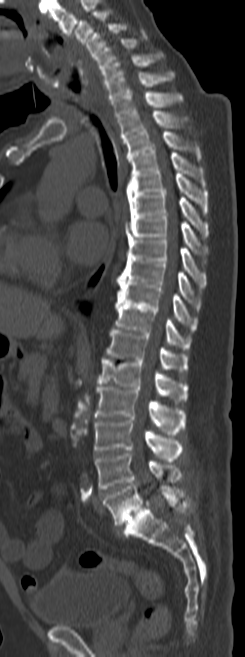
CT, side view through the middle of the spine, bone window.
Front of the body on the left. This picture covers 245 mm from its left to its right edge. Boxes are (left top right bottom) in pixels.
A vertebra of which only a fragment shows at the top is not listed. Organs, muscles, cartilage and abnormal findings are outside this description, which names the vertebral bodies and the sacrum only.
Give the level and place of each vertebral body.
The vertebral bodies shown are:
- C2: (46 0 77 35) (cut by the top edge)
- C3: (75 22 91 41)
- C4: (87 37 102 53)
- C5: (97 50 112 64)
- C6: (102 66 120 80)
- C7: (107 79 128 95)
- T1: (112 96 133 113)
- T2: (118 114 141 134)
- T3: (126 133 149 155)
- T4: (131 153 156 173)
- T5: (133 174 161 193)
- T6: (133 195 164 215)
- T7: (133 218 166 236)
- T8: (129 241 166 260)
- T9: (131 261 164 284)
- T10: (124 282 159 308)
- T11: (117 306 154 331)
- T12: (109 331 146 356)
- L1: (102 360 140 386)
- L2: (99 387 137 416)
- L3: (96 422 132 449)
- L4: (96 454 133 487)
- L5: (105 486 141 522)
- Sacrum and coccyx: (123 507 206 638)